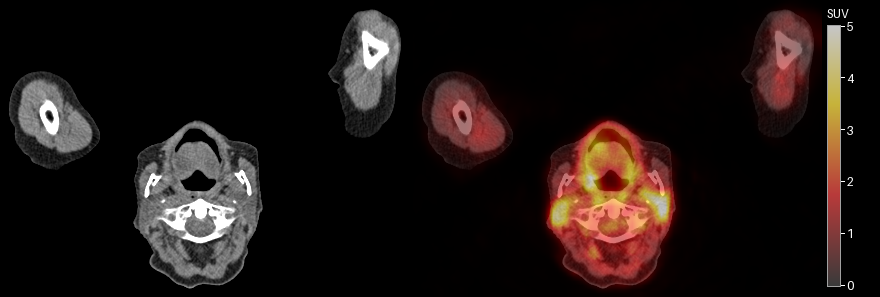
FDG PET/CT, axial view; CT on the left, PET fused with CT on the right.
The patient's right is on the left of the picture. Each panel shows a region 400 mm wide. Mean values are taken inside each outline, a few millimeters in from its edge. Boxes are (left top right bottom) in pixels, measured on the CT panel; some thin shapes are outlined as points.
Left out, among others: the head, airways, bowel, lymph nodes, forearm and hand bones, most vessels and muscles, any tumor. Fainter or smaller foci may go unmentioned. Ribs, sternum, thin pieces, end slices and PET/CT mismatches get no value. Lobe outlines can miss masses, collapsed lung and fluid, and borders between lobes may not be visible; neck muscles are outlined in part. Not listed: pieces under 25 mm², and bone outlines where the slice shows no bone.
Level of the upper cervical spine.
| Structure | Location | Uptake |
|---|---|---|
| left humerus | (363 30 388 70) | SUVmean about 0.8 |
| right humerus | (40 100 58 135) | SUVmean about 0.9 |
| cervical vertebrae (parts of two levels) | (161 199 234 228) and (195 206 206 218) and (183 232 222 242) | SUVmean about 2.2 |
A focus of increased uptake lies at the level of the upper neck, far left of the midline, at (229 191 254 219); peak over SUV 5, where the scale ends. There is a focus of increased uptake at the level of the upper neck, right of the midline, in front of the spine (peak over SUV 5, where the scale ends), at (171 164 183 189). A focus of increased uptake lies at the level of the upper neck, far right of the midline, at (139 201 154 224); peak SUV 4.5 in this picture. Focal uptake at the level of the upper neck, over 4 cm in front of the spine, at (181 143 188 150): peak SUV 3.8 in this picture. Focal uptake at the level of the upper neck, left of the midline, in front of the spine, at (214 169 220 181): peak SUV 3.7 in this picture.